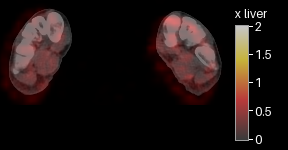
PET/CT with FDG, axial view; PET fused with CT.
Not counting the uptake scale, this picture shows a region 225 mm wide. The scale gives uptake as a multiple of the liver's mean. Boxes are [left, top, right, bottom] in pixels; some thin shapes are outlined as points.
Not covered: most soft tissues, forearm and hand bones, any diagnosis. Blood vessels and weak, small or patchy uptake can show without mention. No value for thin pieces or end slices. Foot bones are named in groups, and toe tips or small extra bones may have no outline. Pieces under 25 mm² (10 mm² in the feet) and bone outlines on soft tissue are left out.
The slice passes through the ankles or feet.
Anatomy and uptake:
- Left tarsal and metatarsal bones: [164, 15, 215, 68]
- Right metatarsal bones: [14, 12, 63, 72]; mean uptake 0.1 times the liver's